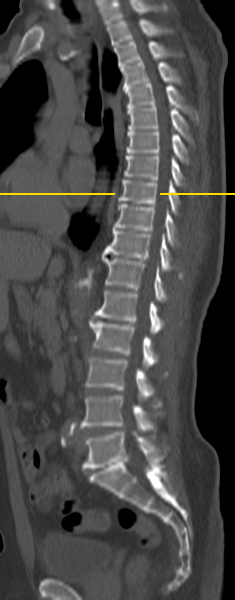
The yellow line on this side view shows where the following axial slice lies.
The slice is at T9.
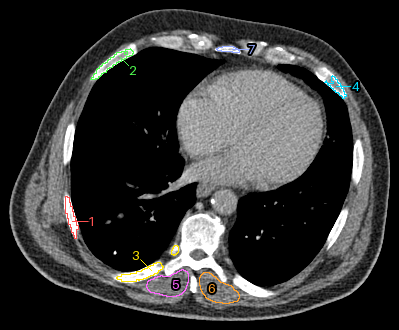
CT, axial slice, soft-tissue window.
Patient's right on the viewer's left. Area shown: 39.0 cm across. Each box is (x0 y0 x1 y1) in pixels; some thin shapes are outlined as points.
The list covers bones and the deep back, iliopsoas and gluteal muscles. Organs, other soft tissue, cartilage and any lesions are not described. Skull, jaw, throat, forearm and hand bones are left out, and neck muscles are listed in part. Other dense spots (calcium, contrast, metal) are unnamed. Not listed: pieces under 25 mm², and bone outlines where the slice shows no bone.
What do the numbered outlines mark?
1: right rib 8
2: right rib 6
3: right rib 9
4: left rib 6
5: right paraspinal muscles
6: left paraspinal muscles
7: sternum
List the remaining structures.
Part of T8: (191 276 195 292)
T9: (165 214 226 281)
Left rib 7: (353 140 361 184)
Left rib 8: (327 211 346 249)
Left rib 9: (233 276 269 295)
Right rib 7: (64 125 73 164)